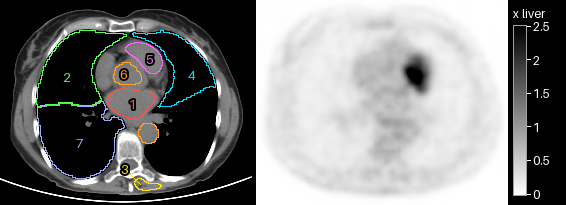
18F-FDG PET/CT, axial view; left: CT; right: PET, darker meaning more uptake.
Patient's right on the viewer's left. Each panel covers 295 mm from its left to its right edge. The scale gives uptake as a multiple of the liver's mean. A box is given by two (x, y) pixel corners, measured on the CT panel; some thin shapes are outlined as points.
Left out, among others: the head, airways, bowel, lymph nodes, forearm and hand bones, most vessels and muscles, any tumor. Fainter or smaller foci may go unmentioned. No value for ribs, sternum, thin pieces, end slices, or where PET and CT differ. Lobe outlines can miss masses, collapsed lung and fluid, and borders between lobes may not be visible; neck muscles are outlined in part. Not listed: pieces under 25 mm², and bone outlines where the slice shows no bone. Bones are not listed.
Chest.
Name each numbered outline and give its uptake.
1: left atrium, mean uptake 0.6 times the liver's
2: right middle lobe, mean uptake 0.2 times the liver's
3: left deep back muscles
4: left upper lobe, mean uptake 0.2 times the liver's
5: right ventricle, mean uptake 0.9 times the liver's
6: aorta, mean uptake 0.7 times the liver's
7: right lower lobe, mean uptake 0.2 times the liver's
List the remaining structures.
Left lower lobe: (145, 87)-(217, 174); mean uptake 0.2 times the liver's
Right atrium: (93, 52)-(113, 88); mean uptake 0.6 times the liver's
Right deep back muscles: (100, 178)-(126, 191)